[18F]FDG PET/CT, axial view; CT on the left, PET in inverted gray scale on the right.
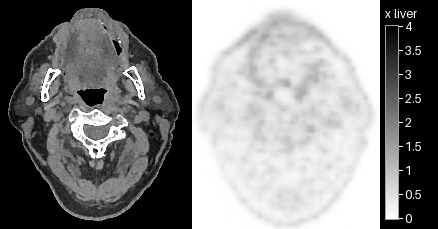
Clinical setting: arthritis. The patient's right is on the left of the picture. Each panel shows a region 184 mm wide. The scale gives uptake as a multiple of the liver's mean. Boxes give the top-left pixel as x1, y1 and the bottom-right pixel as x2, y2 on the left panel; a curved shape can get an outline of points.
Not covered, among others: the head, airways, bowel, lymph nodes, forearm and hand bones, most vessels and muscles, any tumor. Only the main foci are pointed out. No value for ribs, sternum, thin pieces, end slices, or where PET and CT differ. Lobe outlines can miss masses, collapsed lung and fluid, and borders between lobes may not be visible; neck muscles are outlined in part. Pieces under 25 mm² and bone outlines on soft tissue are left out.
Level of the upper cervical spine.
Cervical vertebra x1=69 y1=109 x2=124 y2=157 and x1=117 y1=115 x2=127 y2=127: mean uptake 0.5 times the liver's.